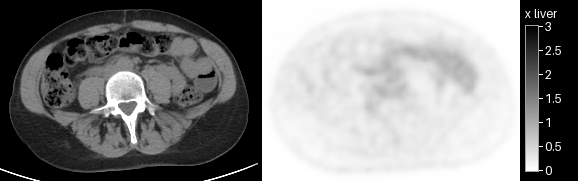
18F-FDG PET/CT, transverse slice; left: CT; right: PET, darker meaning more uptake.
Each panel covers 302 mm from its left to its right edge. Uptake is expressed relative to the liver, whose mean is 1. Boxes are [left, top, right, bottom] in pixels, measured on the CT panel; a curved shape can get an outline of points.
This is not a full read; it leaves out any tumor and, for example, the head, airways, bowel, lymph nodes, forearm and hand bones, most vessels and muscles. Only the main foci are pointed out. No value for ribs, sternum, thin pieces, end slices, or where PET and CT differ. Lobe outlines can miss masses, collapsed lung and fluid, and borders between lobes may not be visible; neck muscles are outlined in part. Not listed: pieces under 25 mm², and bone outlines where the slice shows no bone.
Abdomen.
On this slice:
- Left common iliac artery: [126, 63, 132, 68]
- Right common iliac artery: [117, 58, 125, 65]
- Left paraspinal muscles: [138, 116, 185, 152]; about 0.2 x liver
- Right paraspinal muscles: [74, 119, 128, 155]; about 0.2 x liver
- Left psoas muscle: [143, 68, 169, 102]; about 0.2 x liver
- Right psoas muscle: [79, 76, 103, 107]; about 0.3 x liver
- Vertebra: outline 120,72 130,72 139,77 144,96 157,106 153,113 145,107 137,114 134,124 135,142 131,141 129,128 119,113 105,115 91,112 108,102 107,83; about 0.7 x liver